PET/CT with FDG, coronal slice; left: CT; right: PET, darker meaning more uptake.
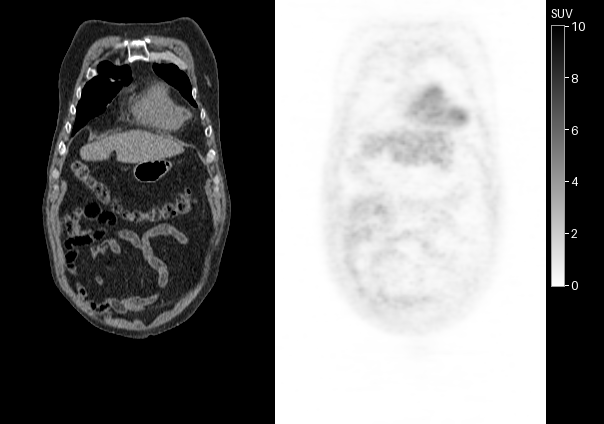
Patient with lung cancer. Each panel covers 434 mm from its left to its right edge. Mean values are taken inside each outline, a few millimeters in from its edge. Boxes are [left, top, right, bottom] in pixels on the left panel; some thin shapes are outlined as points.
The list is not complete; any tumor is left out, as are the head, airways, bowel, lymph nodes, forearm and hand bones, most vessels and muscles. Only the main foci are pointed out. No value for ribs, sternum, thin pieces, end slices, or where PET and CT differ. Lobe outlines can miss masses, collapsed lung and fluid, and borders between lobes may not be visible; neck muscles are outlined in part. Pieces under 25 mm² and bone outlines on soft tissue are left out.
The plane lies in the front part of the trunk.
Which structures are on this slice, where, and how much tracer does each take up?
| Structure | Location | Uptake |
|---|---|---|
| liver | [79, 131, 182, 162] | SUVmean 2.1 |
| right middle lobe | [73, 84, 120, 134] | SUVmean 0.3 |
| left upper lobe | outline 153,66 175,66 184,73 188,79 189,93 195,106 190,104 175,87 163,80 155,72 | SUVmean 0.2 |
| right upper lobe | [86, 62, 130, 85] | SUVmean 0.5 |
| stomach | [133, 159, 171, 183] | SUVmean 0.6 |
| myocardium | [181, 109, 189, 121] | peak SUV 4.5 in this picture |
| right ventricle | [132, 83, 182, 132] | SUVmean 2.6 |
| sternum | [126, 39, 148, 61] | - |
| right ribs | [87, 69, 94, 78] and [77, 88, 81, 97] and [70, 105, 75, 113] and [65, 122, 70, 132] and [59, 143, 64, 153] | - |
| left ribs | [192, 88, 195, 98] and [201, 109, 203, 119] and [204, 128, 210, 136] and [210, 150, 213, 155] | - |